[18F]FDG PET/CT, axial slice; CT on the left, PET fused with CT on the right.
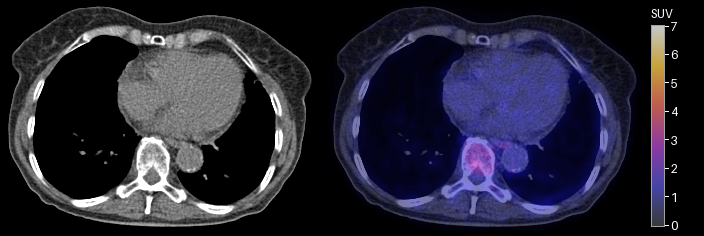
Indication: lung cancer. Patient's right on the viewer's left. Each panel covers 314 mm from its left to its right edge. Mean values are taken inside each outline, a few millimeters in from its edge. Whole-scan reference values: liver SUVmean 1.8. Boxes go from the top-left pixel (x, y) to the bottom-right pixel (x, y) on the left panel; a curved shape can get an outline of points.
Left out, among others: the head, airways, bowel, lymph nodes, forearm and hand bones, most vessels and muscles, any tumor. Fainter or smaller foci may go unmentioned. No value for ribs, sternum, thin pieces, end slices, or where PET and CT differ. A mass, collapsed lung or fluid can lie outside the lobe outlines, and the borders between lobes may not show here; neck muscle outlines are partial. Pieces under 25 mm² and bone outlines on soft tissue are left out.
Thoracic level.
[{"structure": "left lower lobe", "location": "(178, 122) to (274, 204)", "uptake": "SUVmean about 0.6, well below the liver"}, {"structure": "right lower lobe", "location": "(33, 99) to (138, 198)", "uptake": "SUVmean about 0.4, well below the liver"}, {"structure": "right middle lobe", "location": "(39, 35) to (137, 110)", "uptake": "SUVmean about 0.3, well below the liver"}, {"structure": "left upper lobe", "location": "(232, 74) to (274, 125)", "uptake": "SUVmean about 0.4, well below the liver"}, {"structure": "myocardium", "location": "outline (213, 55) (222, 55) (237, 65) (243, 87) (231, 121) (217, 133) (204, 136) (198, 133) (199, 129) (214, 125) (229, 107) (235, 90) (232, 71) (222, 62) (212, 62) (172, 99) (169, 94) (196, 63)", "uptake": "SUVmean about 1.0, below the liver"}, {"structure": "left atrium", "location": "(150, 106) to (198, 134)", "uptake": "SUVmean about 1.1, below the liver"}, {"structure": "right atrium", "location": "(116, 68) to (168, 119)", "uptake": "SUVmean about 1.1, below the liver"}, {"structure": "left ventricle", "location": "(172, 63) to (234, 128)", "uptake": "SUVmean about 1.1, below the liver"}, {"structure": "right ventricle", "location": "(146, 49) to (209, 94)", "uptake": "SUVmean about 1.0, below the liver"}, {"structure": "aorta", "location": "(176, 146) to (203, 173)", "uptake": "SUVmean about 1.4, below the liver"}, {"structure": "left deep back muscles", "location": "(153, 196) to (194, 216)", "uptake": "SUVmean about 0.7"}, {"structure": "right deep back muscles", "location": "(109, 192) to (145, 213)", "uptake": "SUVmean about 0.8"}, {"structure": "sternum", "location": "(147, 36) to (165, 44)"}, {"structure": "vertebrae (parts of two levels)", "location": "(119, 139) to (180, 201) and (146, 196) to (152, 213)", "uptake": "SUVmean about 2.2"}, {"structure": "right ribs", "location": "(67, 34) to (89, 51) and (33, 82) to (43, 101) and (27, 117) to (34, 138) and (30, 154) to (45, 184) and (116, 186) to (122, 194) and (73, 196) to (109, 205)"}, {"structure": "left ribs", "location": "(235, 45) to (257, 71) and (270, 94) to (280, 116) and (275, 131) to (282, 151) and (258, 166) to (272, 193) and (196, 203) to (231, 213)"}]